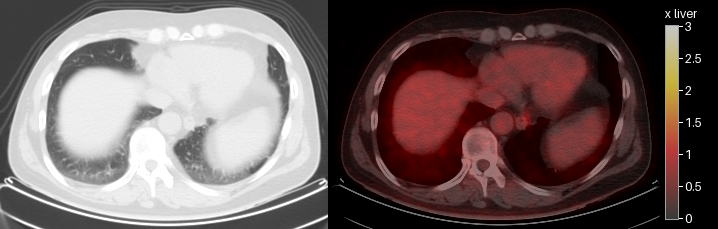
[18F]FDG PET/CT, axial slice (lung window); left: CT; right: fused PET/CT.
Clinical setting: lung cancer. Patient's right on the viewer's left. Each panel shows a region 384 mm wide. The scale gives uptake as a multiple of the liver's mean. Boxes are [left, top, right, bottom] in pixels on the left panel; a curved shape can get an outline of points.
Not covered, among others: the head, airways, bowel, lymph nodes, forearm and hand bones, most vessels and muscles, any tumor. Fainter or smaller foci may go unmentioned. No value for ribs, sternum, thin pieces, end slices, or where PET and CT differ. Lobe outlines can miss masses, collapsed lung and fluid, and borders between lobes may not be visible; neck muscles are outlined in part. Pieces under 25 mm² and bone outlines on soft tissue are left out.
Lower chest and upper abdomen.
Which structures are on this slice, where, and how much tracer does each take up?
| Structure | Location | Uptake |
|---|---|---|
| liver | [64, 73, 136, 140] | mean uptake on this slice 0.8 times the whole liver's mean |
| left lower lobe | outline 279,96 289,96 289,108 283,119 276,149 262,167 250,176 226,185 204,185 188,176 173,150 178,139 199,127 206,119 212,118 216,120 216,124 205,143 210,163 222,170 239,168 262,154 270,144 279,124 | mean uptake 0.3 times the liver's |
| right lower lobe | outline 63,73 76,73 64,86 59,97 58,133 64,144 78,155 96,156 107,152 118,140 138,105 150,105 160,109 159,114 141,123 132,132 128,141 125,173 112,182 94,185 74,181 60,173 50,158 45,138 47,98 56,74 | mean uptake 0.5 times the liver's |
| right middle lobe | [58, 38, 143, 74] | mean uptake 0.3 times the liver's |
| left upper lobe | [266, 45, 289, 95] | - |
| spleen | [217, 111, 267, 160] | - |
| myocardium | [198, 50, 255, 110] | mean uptake 0.6 times the liver's |
| right atrium | [147, 65, 181, 94] | mean uptake 0.6 times the liver's |
| left ventricle | [225, 56, 248, 81] | - |
| right ventricle | [164, 45, 231, 87] | mean uptake 0.6 times the liver's |
| aorta | [158, 113, 181, 133] | mean uptake 0.7 times the liver's |
| inferior vena cava | [146, 88, 171, 108] | mean uptake 0.6 times the liver's |
| left deep back muscles | [156, 183, 201, 205] | mean uptake 0.3 times the liver's |
| right deep back muscles | [112, 179, 148, 201] | mean uptake 0.3 times the liver's |
| sternum | [181, 34, 192, 39] | - |
| vertebrae (parts of two levels) | [131, 129, 149, 151] and outline 150,130 157,131 164,140 163,166 172,177 169,187 159,175 152,173 158,166 155,159 144,160 143,166 148,173 138,171 141,158 149,154 153,147 154,137 and [143, 175, 154, 193] | - |
| right ribs | [59, 43, 75, 59] and [42, 74, 52, 94] and [39, 111, 44, 130] and [44, 156, 67, 186] and outline 131,159 136,161 137,167 129,180 113,189 105,190 106,186 119,180 126,174 130,169 | - |
| left ribs | [276, 44, 288, 60] and [290, 79, 297, 98] and [282, 119, 290, 138] and [253, 159, 276, 180] and [187, 182, 218, 195] | - |